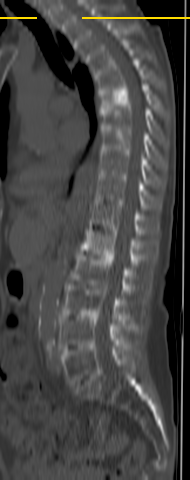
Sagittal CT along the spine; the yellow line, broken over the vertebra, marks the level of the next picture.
The slice is at T2.
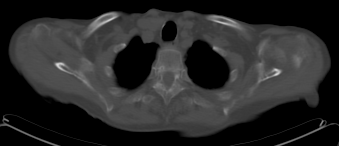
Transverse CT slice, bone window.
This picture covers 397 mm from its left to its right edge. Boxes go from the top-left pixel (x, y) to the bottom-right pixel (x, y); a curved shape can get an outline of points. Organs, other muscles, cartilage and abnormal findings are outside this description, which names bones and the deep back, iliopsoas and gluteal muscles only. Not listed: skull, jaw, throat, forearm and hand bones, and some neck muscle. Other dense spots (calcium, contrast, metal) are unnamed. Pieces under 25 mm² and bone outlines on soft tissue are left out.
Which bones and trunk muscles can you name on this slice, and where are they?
On this slice:
- T2 vertebra: (156, 49) to (182, 71)
- Part of T3: (152, 71) to (186, 97)
- Part of T4: (143, 96) to (150, 101)
- Left 1st rib: (213, 47) to (224, 55)
- Left 2nd rib: (230, 71) to (235, 81)
- Left 3rd rib: (217, 92) to (227, 99) and (181, 69) to (187, 80)
- Left 4th rib: (194, 97) to (206, 105)
- Right 1st rib: (114, 44) to (125, 52)
- Right 2nd rib: (106, 67) to (112, 76)
- Right 3rd rib: (110, 88) to (120, 94) and (151, 68) to (156, 77)
- Right 4th rib: (129, 90) to (143, 102)
- Left clavicle: (213, 16) to (243, 31)
- Right clavicle: outline (106, 14) (114, 14) (115, 16) (99, 26) (81, 42) (68, 37) (68, 32) (81, 36) (92, 22)
- Left humerus: (295, 57) to (300, 61)
- Left scapula: outline (266, 39) (282, 50) (279, 53) (271, 47) (262, 52) (263, 69) (266, 72) (294, 62) (300, 62) (299, 67) (267, 78) (257, 87) (257, 92) (226, 113) (224, 107) (256, 81) (258, 46)
- Right scapula: outline (54, 61) (63, 62) (74, 70) (78, 70) (83, 61) (89, 61) (94, 66) (94, 71) (89, 75) (90, 80) (111, 108) (108, 110) (77, 77) (54, 66) and (30, 29) to (50, 61)
- Left deep back muscles: (170, 93) to (190, 113)
- Right deep back muscles: (143, 92) to (162, 115)